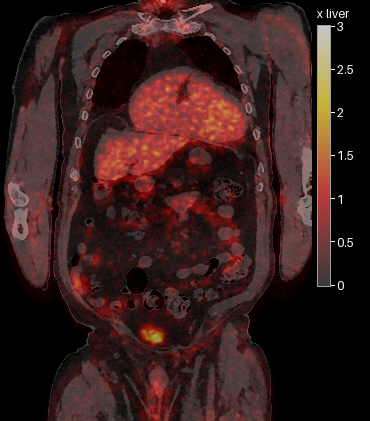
[18F]FDG PET/CT, coronal view; fused image.
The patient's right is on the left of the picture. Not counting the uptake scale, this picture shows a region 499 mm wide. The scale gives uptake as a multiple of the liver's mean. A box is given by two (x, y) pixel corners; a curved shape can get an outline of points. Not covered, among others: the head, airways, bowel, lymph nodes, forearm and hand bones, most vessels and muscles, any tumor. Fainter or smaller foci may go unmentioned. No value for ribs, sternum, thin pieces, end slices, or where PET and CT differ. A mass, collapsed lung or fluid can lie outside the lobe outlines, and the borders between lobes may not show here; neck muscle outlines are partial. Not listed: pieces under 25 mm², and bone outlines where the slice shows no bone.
The plane lies in the front part of the trunk.
Liver, (93, 126)-(187, 179), here 1.0 times the whole liver's mean. Right middle lobe (91, 82)-(132, 108): mean uptake 0.1 times the liver's. Left upper lobe (178, 35)-(240, 89): mean uptake 0.1 times the liver's. Right upper lobe, (94, 39)-(146, 85), mean uptake 0.1 times the liver's. The pancreas is at (168, 176)-(183, 185). Stomach (189, 146)-(211, 164) and (133, 176)-(153, 190): mean uptake 0.5 times the liver's. The myocardium is at (204, 92)-(246, 140), mean uptake 1.1 times the liver's. The right atrium is at (130, 82)-(178, 129), mean uptake 0.9 times the liver's. Left ventricle, (216, 107)-(240, 135), mean uptake 1.2 times the liver's. Right ventricle (172, 74)-(225, 140): mean uptake 0.9 times the liver's. The portal and splenic vein is at (129, 159)-(134, 161). Left clavicle (178, 2)-(214, 24): mean uptake 0.3 times the liver's. Right clavicle: (136, 11)-(150, 21). Left humerus, (297, 135)-(311, 206), mean uptake 0.2 times the liver's. Right humerus, (9, 180)-(28, 206), mean uptake 0.2 times the liver's. Sternum: (144, 19)-(184, 33). Right ribs: (131, 24)-(137, 33) and (116, 37)-(126, 44) and (102, 50)-(109, 56) and (92, 67)-(98, 75) and (86, 89)-(92, 99) and (82, 111)-(87, 119) and (75, 137)-(79, 148) and (70, 167)-(76, 180). The left ribs are at (191, 24)-(199, 31) and (204, 32)-(215, 39) and (222, 46)-(229, 54) and (233, 65)-(241, 73) and (241, 84)-(246, 93) and (246, 104)-(251, 113) and (253, 130)-(259, 140) and (258, 162)-(262, 174) and (259, 182)-(262, 190).
Further areas of uptake in the abdomen or pelvis: (151, 334)-(160, 341); peak uptake 2.7 times the liver's mean.